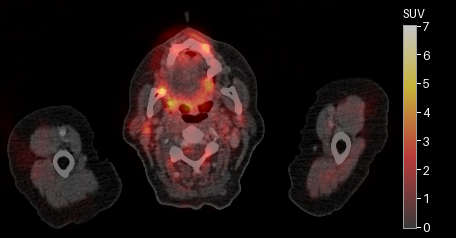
PET/CT with FDG, axial view; fused image.
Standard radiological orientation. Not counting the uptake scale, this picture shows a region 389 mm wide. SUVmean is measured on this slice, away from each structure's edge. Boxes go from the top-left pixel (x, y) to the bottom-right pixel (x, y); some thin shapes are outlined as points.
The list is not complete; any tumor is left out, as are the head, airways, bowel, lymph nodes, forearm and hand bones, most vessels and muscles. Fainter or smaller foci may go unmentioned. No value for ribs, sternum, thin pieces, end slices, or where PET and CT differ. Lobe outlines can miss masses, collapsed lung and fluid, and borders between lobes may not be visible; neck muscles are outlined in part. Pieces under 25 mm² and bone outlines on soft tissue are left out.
Level of the upper cervical spine.
Left humerus (331, 131) to (350, 164): SUVmean 0.2. Right humerus (53, 150) to (73, 177): SUVmean 0.0. Cervical vertebrae (parts of two levels) at (183, 126) to (203, 142) and (209, 128) to (217, 139) and outline (212, 141) (217, 145) (217, 150) (203, 158) (199, 171) (195, 171) (186, 160) (172, 160) (170, 157) (170, 149) (175, 146) (180, 149) (184, 157) (197, 161) (204, 156) (207, 145).
Focal uptake at the level of the upper neck, right of the midline, in front of the spine, at (157, 85) to (198, 111): peak SUV 4.7 in this picture. There is a focus of increased uptake at the level of the upper neck, left of the midline, in front of the spine (peak SUV 3.9 in this picture), at (200, 79) to (212, 98). There is a focus of increased uptake at the level of the upper neck, over 4 cm in front of the spine (peak SUV 3.8 in this picture), at (201, 41) to (209, 52).